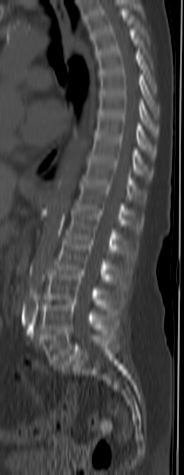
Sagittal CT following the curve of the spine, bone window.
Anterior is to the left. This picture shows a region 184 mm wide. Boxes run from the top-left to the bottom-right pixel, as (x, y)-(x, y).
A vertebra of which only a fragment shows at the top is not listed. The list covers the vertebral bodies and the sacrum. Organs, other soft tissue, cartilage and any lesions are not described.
Vertebral bodies, top to bottom:
T3: (79, 0)-(99, 15) (only partly shown)
T4: (88, 15)-(109, 34)
T5: (93, 35)-(116, 54)
T6: (98, 55)-(122, 74)
T7: (101, 75)-(126, 94)
T8: (100, 95)-(126, 114)
T9: (97, 120)-(123, 139)
T10: (91, 140)-(121, 159)
T11: (83, 165)-(115, 184)
T12: (76, 190)-(107, 209)
L1: (69, 213)-(99, 239)
L2: (57, 245)-(89, 270)
L3: (47, 275)-(80, 300)
L4: (42, 305)-(73, 329)
L5: (41, 330)-(69, 359)
Sacrum and coccyx: (61, 340)-(144, 464)